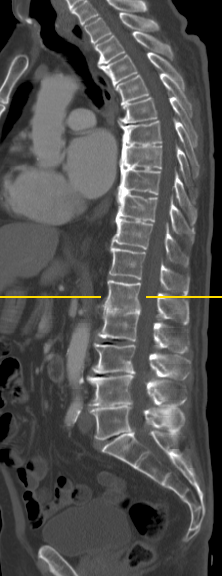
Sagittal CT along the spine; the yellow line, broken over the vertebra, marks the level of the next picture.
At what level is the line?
The slice is at L1.
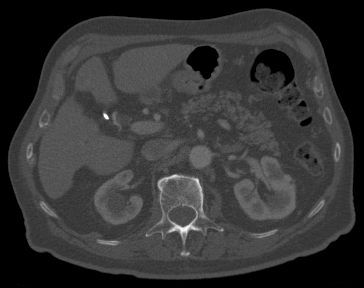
Axial CT, bone window.
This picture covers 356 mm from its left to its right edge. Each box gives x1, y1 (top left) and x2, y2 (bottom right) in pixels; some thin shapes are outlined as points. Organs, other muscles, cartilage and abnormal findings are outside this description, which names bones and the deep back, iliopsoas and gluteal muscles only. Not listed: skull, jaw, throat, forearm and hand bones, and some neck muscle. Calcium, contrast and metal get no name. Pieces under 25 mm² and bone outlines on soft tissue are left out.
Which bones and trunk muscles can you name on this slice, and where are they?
Labeled structures:
- L1: x1=145 y1=174 x2=223 y2=244
- Left rib 8: x1=315 y1=85 x2=323 y2=96
- Left rib 9: x1=322 y1=106 x2=331 y2=122
- Left rib 10: x1=335 y1=142 x2=340 y2=161
- Left rib 11: x1=309 y1=199 x2=325 y2=216
- Left rib 12: x1=252 y1=229 x2=277 y2=236
- Right rib 9: x1=39 y1=109 x2=49 y2=125
- Right rib 10: x1=27 y1=143 x2=32 y2=159
- Right rib 11: x1=39 y1=202 x2=57 y2=216
- Right rib 12: x1=96 y1=239 x2=118 y2=244
- Left paraspinal muscles: x1=192 y1=233 x2=261 y2=259
- Right paraspinal muscles: x1=124 y1=237 x2=178 y2=258
- Left psoas muscle: x1=212 y1=199 x2=218 y2=213
- Right psoas muscle: x1=152 y1=206 x2=157 y2=216